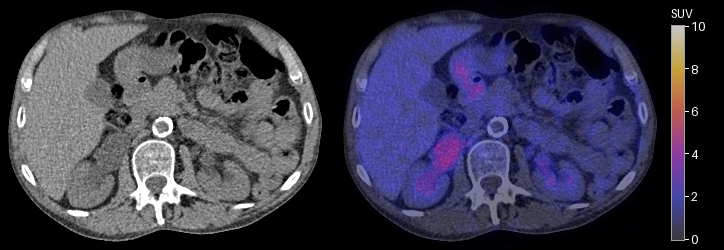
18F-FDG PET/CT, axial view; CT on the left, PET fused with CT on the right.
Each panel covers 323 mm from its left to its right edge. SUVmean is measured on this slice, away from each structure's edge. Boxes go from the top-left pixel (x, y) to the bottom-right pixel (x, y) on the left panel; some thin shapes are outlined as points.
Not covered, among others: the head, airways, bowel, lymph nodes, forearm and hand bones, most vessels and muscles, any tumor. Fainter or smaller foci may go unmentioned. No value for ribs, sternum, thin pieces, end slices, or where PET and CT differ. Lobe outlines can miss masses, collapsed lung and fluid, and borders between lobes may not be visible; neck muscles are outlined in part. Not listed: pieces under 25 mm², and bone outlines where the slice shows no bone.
Abdomen.
| Structure | Location | Uptake |
|---|---|---|
| gallbladder | (85, 79) to (111, 106) | SUVmean 1.2, below the liver |
| left kidney | (197, 161) to (248, 200) | SUVmean 1.9, similar to the liver |
| right kidney | (68, 162) to (113, 206) | SUVmean 2.1, above the liver |
| liver | (25, 25) to (144, 198) | SUVmean 1.8 |
| pancreas | (145, 78) to (176, 112) | SUVmean 1.5, below the liver |
| stomach | (116, 48) to (171, 81) | SUVmean 2.6, above the liver |
| aorta | (152, 118) to (171, 134) | SUVmean 1.1, below the liver |
| inferior vena cava | (128, 119) to (145, 130) | - |
| left deep back muscles | (166, 199) to (227, 227) | SUVmean 0.4 |
| right deep back muscles | (91, 205) to (153, 231) | SUVmean 0.5 |
| left psoas | (180, 147) to (195, 184) | - |
| right psoas | (119, 162) to (133, 194) | SUVmean 0.7 |
| vertebrae (parts of two levels) | (129, 139) to (195, 209) and (143, 195) to (171, 223) | SUVmean 1.2 |
| right ribs | (22, 79) to (30, 89) and (17, 107) to (24, 126) and (22, 165) to (34, 184) and (68, 210) to (87, 215) | - |
| left ribs | (291, 72) to (301, 81) and (303, 102) to (312, 121) and (282, 171) to (299, 189) and (236, 204) to (253, 207) | - |
There is increased uptake at (106, 143) to (122, 164) (peak SUV 4.4 in this picture).